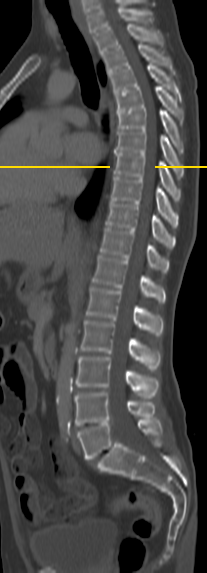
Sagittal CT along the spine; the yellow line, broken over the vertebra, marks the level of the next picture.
The slice is at T8.
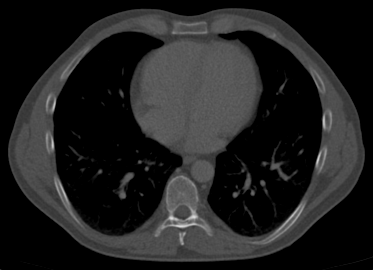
Axial CT, bone window.
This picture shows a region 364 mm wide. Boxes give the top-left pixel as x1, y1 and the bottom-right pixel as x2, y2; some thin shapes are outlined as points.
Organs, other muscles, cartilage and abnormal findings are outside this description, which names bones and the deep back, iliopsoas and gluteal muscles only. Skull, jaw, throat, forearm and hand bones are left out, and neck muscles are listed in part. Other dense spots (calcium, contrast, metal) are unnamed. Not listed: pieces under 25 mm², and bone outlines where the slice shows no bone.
The part of T7 is at x1=180 y1=231 x2=185 y2=244. The T8 vertebra is at x1=155 y1=176 x2=212 y2=236. Left 5th rib: x1=310 y1=70 x2=325 y2=93. Left 6th rib: x1=323 y1=111 x2=331 y2=132. The left 7th rib is at x1=315 y1=147 x2=326 y2=173. Left 8th rib: outline 301,202 305,202 305,204 288,229 268,243 250,243 259,242 274,233 295,212. Right 5th rib: x1=61 y1=50 x2=86 y2=79. Right 6th rib: x1=46 y1=94 x2=55 y2=113. Right 7th rib: x1=46 y1=133 x2=54 y2=153. Right 8th rib: x1=55 y1=177 x2=82 y2=226. The sternum is at x1=173 y1=23 x2=206 y2=33. Left deep back muscles at x1=187 y1=230 x2=225 y2=250. Right deep back muscles: x1=141 y1=230 x2=177 y2=250.